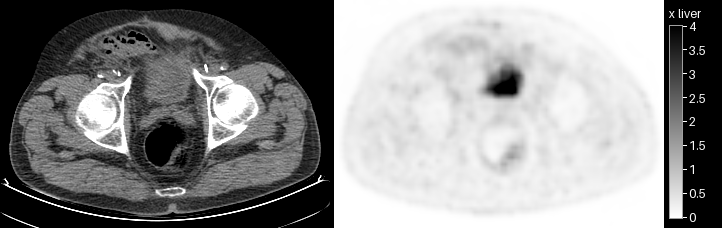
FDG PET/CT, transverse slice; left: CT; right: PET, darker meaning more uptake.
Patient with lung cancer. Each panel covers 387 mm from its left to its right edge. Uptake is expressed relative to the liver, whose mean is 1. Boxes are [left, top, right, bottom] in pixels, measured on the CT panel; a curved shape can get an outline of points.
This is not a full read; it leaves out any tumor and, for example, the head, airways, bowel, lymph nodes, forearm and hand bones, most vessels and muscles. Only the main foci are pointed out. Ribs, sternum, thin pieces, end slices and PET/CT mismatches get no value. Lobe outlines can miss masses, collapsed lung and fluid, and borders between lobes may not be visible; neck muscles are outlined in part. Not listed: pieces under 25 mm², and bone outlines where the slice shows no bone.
Pelvic level.
Urinary bladder [145, 59, 191, 102]: peak above 4 times the liver's mean, the top of the scale. Left femoral artery at [219, 63, 228, 70]. Right femoral artery: [97, 71, 104, 77]. Left external iliac or femoral vein at [209, 64, 219, 75]. The right external iliac or femoral vein is at [105, 71, 115, 80]. Left gluteus maximus, [192, 147, 299, 196], mean uptake 0.3 times the liver's. Right gluteus maximus [37, 161, 148, 200]: mean uptake 0.3 times the liver's. Left gluteus medius: [267, 115, 298, 149]. Right gluteus medius, [23, 121, 63, 160], mean uptake 0.4 times the liver's. Left gluteus minimus: outline 272,103 276,103 279,108 275,119 265,130 254,136. Right gluteus minimus at [53, 122, 88, 147]. Left iliopsoas, [230, 65, 268, 85], mean uptake 0.4 times the liver's. The right iliopsoas is at [56, 74, 95, 91], mean uptake 0.4 times the liver's. The left ilium, acetabulum and superior pubic ramus are at outline 194,70 203,75 225,76 231,80 228,87 214,93 215,100 225,117 246,126 236,136 209,150 206,92 197,82, mean uptake 0.4 times the liver's. The right ilium and acetabulum are at [85, 77, 130, 153], mean uptake 0.4 times the liver's. Coccyx or lowest sacrum at [157, 187, 184, 195]. The left femur is at [213, 84, 258, 125], mean uptake 0.2 times the liver's. Right femur [74, 94, 115, 131]: mean uptake 0.2 times the liver's.